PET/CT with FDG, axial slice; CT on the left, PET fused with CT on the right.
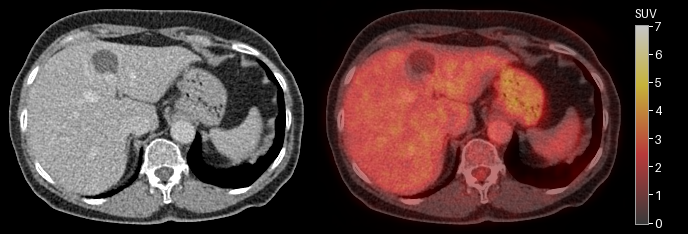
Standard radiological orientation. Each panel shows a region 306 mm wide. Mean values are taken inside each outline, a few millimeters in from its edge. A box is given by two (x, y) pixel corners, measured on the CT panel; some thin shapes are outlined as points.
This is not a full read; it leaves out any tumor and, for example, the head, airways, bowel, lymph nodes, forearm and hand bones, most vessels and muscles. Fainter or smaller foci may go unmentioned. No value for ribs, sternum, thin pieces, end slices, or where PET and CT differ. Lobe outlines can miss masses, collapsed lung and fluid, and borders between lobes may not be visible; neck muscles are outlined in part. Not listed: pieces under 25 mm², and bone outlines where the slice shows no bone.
Lower chest and upper abdomen.
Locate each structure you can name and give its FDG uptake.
Right adrenal gland at (125, 136)-(131, 152). Liver, (28, 41)-(198, 192), SUVmean about 2.6. Left lower lobe, outline (261, 63) (265, 64) (268, 67) (269, 71) (272, 73) (272, 75) (275, 78) (275, 80) (277, 81) (278, 86) (281, 89) (281, 95) (283, 96) (283, 106) (285, 107) (285, 126) (283, 127) (283, 139) (281, 140) (280, 151) (275, 156) (275, 159) (266, 167) (265, 171) (262, 172) (258, 176) (257, 179) (253, 180) (249, 185) (239, 186) (238, 188) (233, 188) (232, 186) (218, 186) (217, 185) (213, 185) (212, 183) (204, 182) (203, 180) (199, 179) (198, 176) (195, 174) (195, 172) (192, 169) (192, 167) (189, 165) (189, 161) (187, 160) (187, 156) (189, 155) (190, 149) (192, 148) (193, 143) (195, 142) (196, 133) (200, 136) (201, 160) (205, 164) (208, 164) (209, 166) (214, 167) (215, 169) (231, 169) (232, 167) (238, 166) (239, 164) (252, 163) (253, 161) (257, 160) (259, 156) (263, 155) (272, 146) (273, 140) (275, 139) (275, 135) (276, 134) (276, 118) (278, 117) (279, 114) (278, 84) (274, 80) (270, 79) (269, 75) (267, 74) (266, 69) (262, 66), SUVmean about 0.8. Right lower lobe: (101, 186)-(124, 196) and (130, 169)-(138, 182). Spleen (210, 107)-(261, 159): SUVmean about 1.8. The stomach is at (175, 67)-(226, 125), SUVmean about 3.3. The aorta is at (170, 120)-(195, 143), SUVmean about 2.3. Inferior vena cava, (127, 115)-(149, 134), SUVmean about 2.3. Portal and splenic vein at (105, 73)-(112, 79). Left deep back muscles, (173, 183)-(226, 208), SUVmean about 0.8. The right deep back muscles are at (110, 186)-(161, 212), SUVmean about 1.0. Vertebrae (parts of two levels), (142, 140)-(183, 182) and (152, 181)-(178, 202), SUVmean about 1.8. Right ribs at (27, 67)-(37, 83) and (21, 110)-(26, 131) and (36, 164)-(52, 182) and (85, 200)-(106, 203). Left ribs at (236, 46)-(258, 54) and (275, 75)-(286, 89) and (286, 110)-(291, 128) and (272, 149)-(285, 168) and (183, 165)-(187, 172) and (229, 187)-(248, 194).